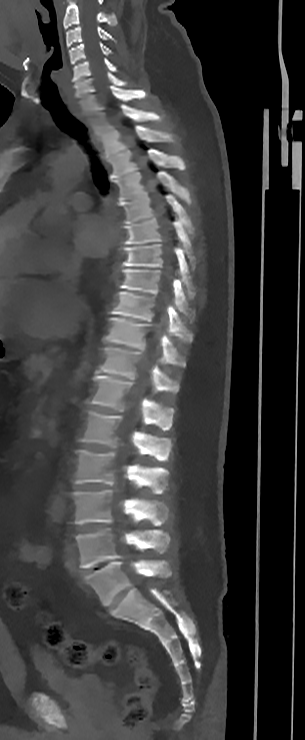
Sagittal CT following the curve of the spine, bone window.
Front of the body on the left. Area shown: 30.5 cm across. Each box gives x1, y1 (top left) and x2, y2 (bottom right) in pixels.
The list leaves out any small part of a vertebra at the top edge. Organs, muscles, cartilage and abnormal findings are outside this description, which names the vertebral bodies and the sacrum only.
Vertebral levels from the top down:
C2: x1=64 y1=4 x2=79 y2=27 (with the dens)
C3: x1=66 y1=28 x2=80 y2=39
C4: x1=69 y1=45 x2=83 y2=58
C5: x1=74 y1=62 x2=90 y2=75
C6: x1=75 y1=78 x2=93 y2=93
C7: x1=81 y1=94 x2=100 y2=111
T1: x1=91 y1=110 x2=109 y2=130
T2: x1=103 y1=130 x2=122 y2=152
T3: x1=111 y1=152 x2=135 y2=174
T4: x1=119 y1=172 x2=141 y2=197
T5: x1=124 y1=195 x2=152 y2=220
T6: x1=128 y1=220 x2=159 y2=243
T7: x1=128 y1=244 x2=161 y2=265
T8: x1=125 y1=268 x2=158 y2=291
T9: x1=118 y1=292 x2=154 y2=317
T10: x1=110 y1=316 x2=149 y2=346
T11: x1=106 y1=346 x2=138 y2=375
T12: x1=96 y1=376 x2=129 y2=407
L1: x1=84 y1=412 x2=119 y2=443
L2: x1=75 y1=450 x2=113 y2=481
L3: x1=74 y1=490 x2=110 y2=521
L4: x1=78 y1=528 x2=115 y2=567
L5: x1=88 y1=562 x2=127 y2=601
Sacrum and coccyx: x1=110 y1=586 x2=200 y2=729